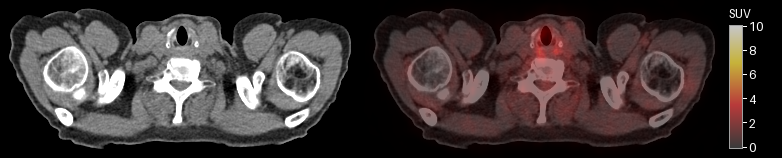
FDG PET/CT, axial view; left: CT; right: fused PET/CT.
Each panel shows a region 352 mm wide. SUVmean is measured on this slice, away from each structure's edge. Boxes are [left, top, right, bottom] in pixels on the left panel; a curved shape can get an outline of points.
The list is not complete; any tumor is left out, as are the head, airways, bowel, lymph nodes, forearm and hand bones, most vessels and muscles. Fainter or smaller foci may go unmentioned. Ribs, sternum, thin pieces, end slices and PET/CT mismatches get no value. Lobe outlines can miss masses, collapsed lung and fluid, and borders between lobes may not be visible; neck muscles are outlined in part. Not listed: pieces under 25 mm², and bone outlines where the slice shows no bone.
Level of the lower cervical spine.
Structures:
- Left paraspinal muscles (part): [185, 94, 209, 120]; mean SUV 1.3
- Right paraspinal muscles (part): [145, 94, 172, 119]; mean SUV 1.0
- Left clavicle: [237, 76, 261, 109]; mean SUV 0.8
- Right clavicle: [95, 70, 123, 104]; mean SUV 0.8
- Left humerus: [276, 51, 320, 101]; mean SUV 0.4
- Right humerus: [44, 47, 87, 93]; mean SUV 0.4
- Left scapula: [286, 109, 308, 127] and [251, 73, 263, 98]; mean SUV 0.6
- Right scapula: [69, 73, 108, 100] and [55, 108, 72, 125]; mean SUV 0.8
- Cervical vertebrae (parts of two levels): [171, 58, 198, 68] and outline 168,65 180,74 186,74 198,65 196,79 215,83 193,91 181,101 179,122 173,122 177,107 173,95 164,90 157,91 153,81 147,79 150,75 163,77
There is a focus of increased uptake in the lower neck, near the midline, next to the spine (SUV up to 4.1 here), at [172, 31, 181, 57]. There is a focus of increased uptake in the lower neck, left of the midline, in front of the spine (SUV up to 3.9 here), at [188, 39, 197, 54].